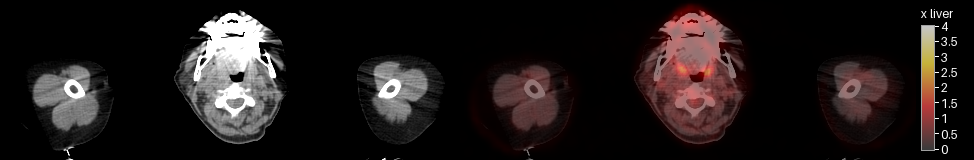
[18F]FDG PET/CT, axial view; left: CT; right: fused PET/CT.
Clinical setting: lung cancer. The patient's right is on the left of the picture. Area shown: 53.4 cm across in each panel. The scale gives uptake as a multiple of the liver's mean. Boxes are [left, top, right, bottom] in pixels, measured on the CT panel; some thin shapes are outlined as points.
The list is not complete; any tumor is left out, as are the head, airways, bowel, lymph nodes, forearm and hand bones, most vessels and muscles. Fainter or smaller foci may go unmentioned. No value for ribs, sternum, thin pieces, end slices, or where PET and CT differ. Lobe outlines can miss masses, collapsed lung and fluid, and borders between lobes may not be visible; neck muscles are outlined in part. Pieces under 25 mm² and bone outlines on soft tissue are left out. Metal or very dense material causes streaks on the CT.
Level of the upper cervical spine.
[{"structure": "left humerus", "location": "[380, 79, 401, 97]", "uptake": "mean uptake 0.4 times the liver's"}, {"structure": "right humerus", "location": "[64, 79, 83, 97]", "uptake": "mean uptake 0.3 times the liver's"}, {"structure": "cervical vertebrae (parts of two levels)", "location": "[231, 84, 237, 87] and [215, 87, 254, 116]"}]
There is a focus of increased uptake at the level of the upper neck, left of the midline, in front of the spine (peak uptake 2.1 times the liver's mean), at [242, 67, 252, 76]. Focal uptake at the level of the upper neck, right of the midline, in front of the spine, at [217, 65, 227, 74]: peak uptake 2.0 times the liver's mean.